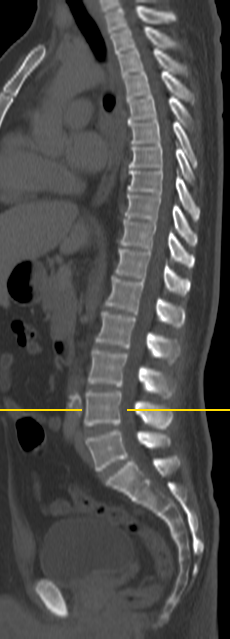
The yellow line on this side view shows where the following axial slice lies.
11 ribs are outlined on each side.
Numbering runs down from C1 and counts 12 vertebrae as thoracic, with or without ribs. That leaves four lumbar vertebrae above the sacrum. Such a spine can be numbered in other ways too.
Level: L3.
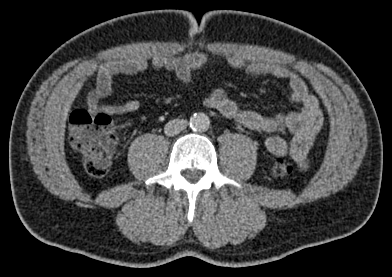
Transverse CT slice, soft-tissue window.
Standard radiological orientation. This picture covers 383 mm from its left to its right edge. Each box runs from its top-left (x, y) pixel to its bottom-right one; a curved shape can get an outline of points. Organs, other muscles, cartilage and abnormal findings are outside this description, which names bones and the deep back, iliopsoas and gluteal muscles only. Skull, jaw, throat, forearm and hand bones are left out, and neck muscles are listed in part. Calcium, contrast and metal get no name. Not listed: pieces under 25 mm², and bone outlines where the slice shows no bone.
L3 vertebra: outline (186, 135) (208, 139) (214, 147) (217, 171) (238, 184) (226, 181) (216, 186) (212, 180) (208, 188) (199, 189) (191, 220) (189, 195) (185, 189) (175, 188) (172, 183) (169, 186) (158, 181) (146, 183) (147, 179) (163, 175) (169, 169) (173, 146). Left deep back muscles at (198, 189) to (262, 245). The right deep back muscles are at (119, 187) to (186, 242). Left psoas: (219, 133) to (254, 178). Right psoas at (129, 135) to (168, 175).